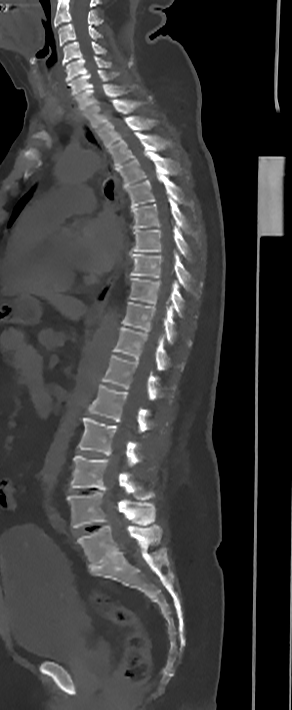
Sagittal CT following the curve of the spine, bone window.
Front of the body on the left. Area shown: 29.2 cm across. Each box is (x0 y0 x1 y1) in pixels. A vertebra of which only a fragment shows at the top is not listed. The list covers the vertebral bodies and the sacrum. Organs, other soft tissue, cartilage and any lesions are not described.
Vertebral bodies, top to bottom:
- C2: (54 0 71 25) (cut by the top edge)
- C3: (59 22 75 39)
- C4: (63 41 80 57)
- C5: (67 58 84 75)
- C6: (72 74 89 90)
- C7: (77 88 94 105)
- T1: (87 106 103 123)
- T2: (100 124 117 142)
- T3: (110 142 131 160)
- T4: (121 160 143 183)
- T5: (127 182 152 203)
- T6: (134 204 158 225)
- T7: (137 228 159 249)
- T8: (135 252 161 273)
- T9: (132 278 159 301)
- T10: (124 301 153 327)
- T11: (117 328 145 354)
- T12: (104 357 136 386)
- L1: (92 386 125 417)
- L2: (81 418 114 450)
- L3: (72 455 105 485)
- L4: (72 491 103 525)
- L5: (80 526 115 561)
- Sacrum and coccyx: (92 548 185 697)